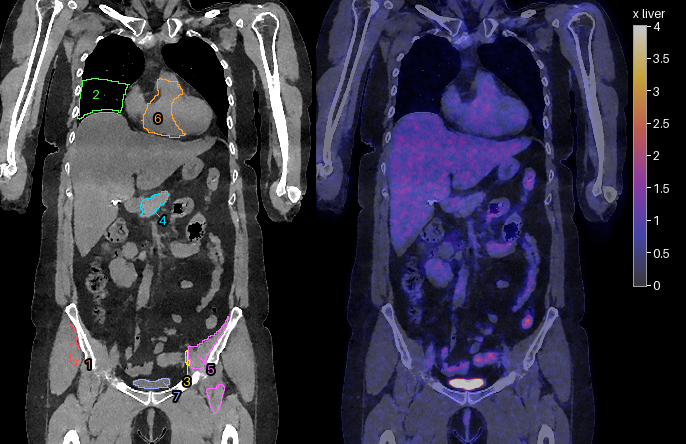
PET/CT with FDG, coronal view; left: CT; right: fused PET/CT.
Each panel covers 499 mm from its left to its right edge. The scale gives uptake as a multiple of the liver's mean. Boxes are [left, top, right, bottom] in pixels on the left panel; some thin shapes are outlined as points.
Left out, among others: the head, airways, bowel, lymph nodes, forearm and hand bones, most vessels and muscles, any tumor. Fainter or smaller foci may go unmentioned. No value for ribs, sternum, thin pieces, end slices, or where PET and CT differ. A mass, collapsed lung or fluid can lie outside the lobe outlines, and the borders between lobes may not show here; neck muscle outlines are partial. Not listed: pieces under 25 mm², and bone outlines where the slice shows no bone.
The plane lies in the front part of the trunk.
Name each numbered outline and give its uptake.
1: right gluteus minimus, mean uptake 0.2 times the liver's
2: right middle lobe, mean uptake 0.2 times the liver's
3: left external iliac vein
4: pancreas, mean uptake 0.7 times the liver's
5: left iliopsoas, mean uptake 0.3 times the liver's
6: right ventricle, mean uptake 0.9 times the liver's
7: urinary bladder, peak over 4 x liver, where the scale ends
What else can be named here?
Liver: [73, 111, 209, 254]; here 1.0 times the whole liver's mean
Left upper lobe: [161, 36, 228, 134]; mean uptake 0.2 times the liver's
Right upper lobe: [82, 34, 143, 83]; mean uptake 0.2 times the liver's
Stomach: [182, 156, 203, 179]; mean uptake 0.8 times the liver's
Myocardium: [172, 94, 213, 134]; mean uptake 0.7 times the liver's
Right atrium: [124, 84, 146, 118]; mean uptake 0.7 times the liver's
Left ventricle: [183, 100, 208, 129]; mean uptake 0.8 times the liver's
Left external iliac artery: [185, 343, 189, 345]
Right external iliac artery: [110, 344, 116, 353]
Right external iliac or femoral vein: [112, 351, 118, 368]
Pulmonary artery: [159, 70, 176, 80]
Left gluteus medius: [230, 320, 251, 375]; mean uptake 0.3 times the liver's
Right gluteus medius: [49, 325, 68, 379]; mean uptake 0.3 times the liver's
Left gluteus minimus: [221, 334, 235, 378]; mean uptake 0.3 times the liver's
Right iliopsoas: [82, 326, 112, 369] and [80, 388, 95, 409]; mean uptake 0.3 times the liver's
Left ilium: outline 235,306 241,310 241,315 236,320 234,327 229,331 223,348 217,355 217,363 210,370 207,367 207,360 214,345 224,333 230,319 230,313; mean uptake 0.4 times the liver's
Left hip bone: outline 195,371 201,373 196,383 169,395 168,398 157,404 152,402 152,393 172,388; mean uptake 0.6 times the liver's
Right ilium: outline 71,303 75,305 76,318 95,360 95,369 93,370 84,358 77,329 65,312 66,306; mean uptake 0.5 times the liver's
Right pubic bone: outline 105,371 111,376 112,380 121,381 136,391 146,391 149,394 149,402 145,405 115,387 105,378; mean uptake 0.7 times the liver's
Left clavicle: [168, 18, 181, 35] and [205, 9, 219, 17]; mean uptake 0.4 times the liver's
Right clavicle: outline 100,4 111,6 119,14 143,19 144,24 139,35 135,35 133,30 118,18 105,13; mean uptake 0.3 times the liver's
Left femur: [222, 423, 237, 443]; mean uptake 0.2 times the liver's
Right femur: [63, 429, 78, 443]; mean uptake 0.1 times the liver's
Left humerus: outline 261,10 271,11 277,18 274,53 288,145 284,183 285,192 282,194 277,193 277,186 283,174 282,149 272,110 271,95 269,94 260,41 257,31 252,27 252,21; mean uptake 0.3 times the liver's
Right humerus: outline 37,0 60,0 62,5 53,15 34,87 31,90 31,95 22,116 22,122 15,135 13,150 15,172 9,177 5,174 9,126 16,99 23,84 30,53 32,52 32,45 37,35 39,24; mean uptake 0.2 times the liver's
Left scapula: [236, 18, 242, 25]
Right scapula: [68, 0, 76, 7]
Sternum: [139, 33, 151, 43]
Right ribs: [110, 29, 121, 34] and [96, 36, 102, 40] and [80, 53, 87, 59] and [77, 68, 81, 75] and [75, 85, 79, 94] and [72, 106, 78, 117] and [69, 131, 73, 142] and [65, 163, 68, 172] and [65, 189, 71, 195]
Left ribs: [186, 30, 199, 35] and [211, 44, 217, 50] and [220, 60, 227, 67] and [225, 76, 231, 85] and [229, 95, 232, 104] and [227, 116, 231, 128] and [230, 143, 234, 153] and [232, 170, 236, 180] and [229, 193, 234, 203]
There is also increased uptake at [210, 319, 213, 322] (peak uptake 2.5 times the liver's mean), outside the named organs.